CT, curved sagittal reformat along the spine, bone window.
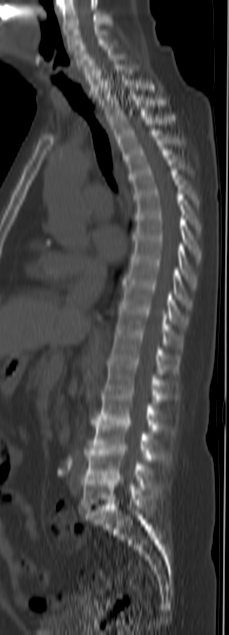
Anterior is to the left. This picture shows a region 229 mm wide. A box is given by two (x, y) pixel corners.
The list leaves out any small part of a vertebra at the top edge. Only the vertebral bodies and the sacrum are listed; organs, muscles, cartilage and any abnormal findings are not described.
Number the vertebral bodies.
Vertebral bodies, top to bottom:
- C2: (61, 0)-(78, 34) (only partly shown)
- C3: (67, 33)-(81, 46)
- C4: (75, 49)-(87, 64)
- C5: (83, 63)-(98, 75)
- C6: (90, 75)-(104, 89)
- C7: (94, 85)-(111, 100)
- T1: (105, 100)-(119, 116)
- T2: (112, 118)-(131, 135)
- T3: (120, 135)-(138, 155)
- T4: (128, 155)-(149, 174)
- T5: (133, 175)-(155, 194)
- T6: (136, 195)-(160, 214)
- T7: (136, 220)-(161, 239)
- T8: (134, 240)-(161, 259)
- T9: (126, 264)-(158, 284)
- T10: (122, 285)-(150, 309)
- T11: (116, 310)-(146, 334)
- T12: (112, 338)-(140, 359)
- L1: (107, 360)-(135, 389)
- L2: (100, 390)-(131, 419)
- L3: (90, 420)-(128, 449)
- L4: (87, 450)-(122, 479)
- L5: (83, 480)-(114, 504)
- Sacrum and coccyx: (86, 500)-(170, 619)